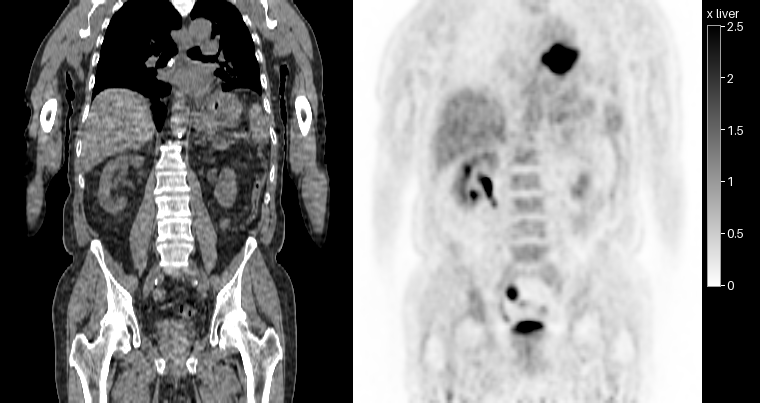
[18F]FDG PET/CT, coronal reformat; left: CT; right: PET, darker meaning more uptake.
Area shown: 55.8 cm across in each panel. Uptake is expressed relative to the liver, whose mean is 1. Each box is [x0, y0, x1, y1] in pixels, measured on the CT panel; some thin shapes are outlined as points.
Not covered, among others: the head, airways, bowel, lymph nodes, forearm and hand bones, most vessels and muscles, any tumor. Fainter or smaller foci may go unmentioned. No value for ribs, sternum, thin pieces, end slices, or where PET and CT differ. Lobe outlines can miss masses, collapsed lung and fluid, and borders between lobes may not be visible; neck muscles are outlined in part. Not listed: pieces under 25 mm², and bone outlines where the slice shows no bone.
The plane lies in the middle of the trunk.
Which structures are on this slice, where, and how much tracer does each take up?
[{"structure": "left adrenal", "location": "[196, 137, 204, 146]"}, {"structure": "right adrenal", "location": "[144, 137, 152, 149]"}, {"structure": "bladder", "location": "[158, 325, 165, 327]"}, {"structure": "left kidney", "location": "[214, 166, 236, 208]", "uptake": "about 0.9 x liver"}, {"structure": "right kidney", "location": "[98, 153, 144, 211]", "uptake": "about 1.2 x liver"}, {"structure": "liver", "location": "[82, 87, 154, 171]", "uptake": "mean uptake on this slice 1.1 times the whole liver's mean"}, {"structure": "lower lobe of the right lung", "location": "outline 145,66 149,72 153,72 155,81 161,81 162,84 165,84 163,93 162,90 157,91 155,100 157,108 153,105 153,100 150,99 149,94 145,93 144,87 142,87 142,90 138,90 135,83 127,83 126,86 117,86 116,83 110,83 109,86 102,86 101,90 95,90 93,93 97,72 144,69 and [155, 109, 165, 130] and [169, 44, 174, 46]", "uptake": "about 0.3 x liver"}, {"structure": "middle lobe of the right lung", "location": "[97, 59, 144, 71]", "uptake": "about 0.3 x liver"}, {"structure": "upper lobe of the left lung", "location": "outline 197,0 225,0 231,6 235,6 239,12 243,24 250,34 253,55 258,62 259,80 256,81 255,90 249,90 249,84 253,80 253,71 243,78 242,83 247,84 247,86 228,86 228,75 230,83 237,84 240,80 242,69 238,68 236,62 230,58 230,50 225,46 223,40 223,28 213,24 206,15 196,15 194,6", "uptake": "about 0.3 x liver"}, {"structure": "upper lobe of the right lung", "location": "[99, 0, 179, 61]", "uptake": "about 0.3 x liver"}, {"structure": "pancreas", "location": "[210, 137, 230, 149]", "uptake": "about 0.6 x liver"}, {"structure": "spleen", "location": "[248, 103, 268, 143]", "uptake": "about 0.8 x liver"}, {"structure": "stomach with its contents", "location": "[194, 94, 241, 133]", "uptake": "about 0.8 x liver"}, {"structure": "left atrium", "location": "[169, 69, 205, 93]", "uptake": "about 0.8 x liver"}, {"structure": "aorta", "location": "[170, 97, 189, 133] and [189, 19, 211, 40]", "uptake": "about 0.9 x liver"}, {"structure": "left iliac artery", "location": "[203, 275, 208, 290]"}, {"structure": "left iliac vein", "location": "outline 189,259 194,262 206,287 204,299 199,293 196,281 186,277 185,269 188,268", "uptake": "about 0.7 x liver"}, {"structure": "right iliac vein", "location": "[143, 266, 159, 296]", "uptake": "about 0.8 x liver"}, {"structure": "pulmonary artery", "location": "[203, 44, 216, 55]"}, {"structure": "left gluteus medius", "location": "[249, 250, 278, 324]", "uptake": "about 0.3 x liver"}, {"structure": "right gluteus medius", "location": "[67, 253, 97, 340]", "uptake": "about 0.5 x liver"}, {"structure": "left gluteus minimus", "location": "[240, 272, 261, 327]", "uptake": "about 0.4 x liver"}, {"structure": "right gluteus minimus", "location": "[81, 275, 107, 333]", "uptake": "about 0.5 x liver"}, {"structure": "left psoas muscle", "location": "[188, 172, 215, 268]", "uptake": "about 0.4 x liver"}, {"structure": "left iliopsoas muscle", "location": "[213, 256, 241, 290]", "uptake": "about 0.3 x liver"}, {"structure": "right psoas muscle", "location": "[131, 175, 154, 268]", "uptake": "about 0.4 x liver"}, {"structure": "right iliopsoas muscle", "location": "[106, 256, 135, 293]", "uptake": "about 0.5 x liver"}, {"structure": "left iliac bone and acetabulum", "location": "outline 249,237 253,237 253,240 256,241 256,246 245,262 240,278 239,305 242,311 245,312 244,324 229,324 228,327 218,327 216,331 218,340 222,337 224,346 219,346 218,343 212,346 210,343 211,325 216,311 218,294 224,290 226,284 232,280 242,265 246,241 249,240", "uptake": "about 0.5 x liver"}, {"structure": "left ischiopubic ramus", "location": "[186, 356, 196, 371]"}, {"structure": "right iliac bone and acetabulum", "location": "outline 92,241 99,241 106,268 112,277 121,284 123,290 129,294 138,328 140,341 138,346 133,346 132,330 122,330 121,327 110,327 109,324 103,324 104,316 108,311 108,287 98,259 95,253 92,252", "uptake": "about 0.8 x liver"}, {"structure": "right ischiopubic ramus", "location": "[155, 359, 164, 374]"}, {"structure": "left femur", "location": "[221, 319, 281, 402]", "uptake": "about 0.3 x liver"}, {"structure": "right femur", "location": "[70, 322, 129, 402]", "uptake": "about 0.4 x liver"}, {"structure": "left humerus", "location": "[295, 97, 311, 136]", "uptake": "about 0.3 x liver"}, {"structure": "right humerus", "location": "[40, 100, 56, 133]", "uptake": "about 0.2 x liver"}, {"structure": "left scapula", "location": "outline 259,0 267,0 267,18 270,19 271,22 275,22 275,27 268,27 265,9 262,3 259,2"}, {"structure": "right scapula", "location": "outline 90,0 106,0 106,2 99,2 98,5 95,6 94,11 91,12 88,19 88,36 81,36 81,28 83,28 84,31 85,28 88,27 88,16 92,8"}, {"structure": "vertebrae (parts of 7 levels)", "location": "[172, 0, 194, 5] and [176, 6, 190, 15] and [157, 147, 184, 168] and [155, 172, 189, 193] and [156, 197, 190, 215] and [158, 219, 193, 240] and [157, 244, 191, 265]", "uptake": "about 0.9 x liver"}, {"structure": "right ribs", "location": "[113, 3, 121, 11] and [102, 19, 108, 30] and [97, 37, 102, 46] and [92, 53, 98, 65] and [89, 75, 94, 90] and [82, 106, 88, 121] and [76, 141, 80, 155] and [79, 175, 83, 186]"}, {"structure": "left ribs", "location": "[231, 0, 234, 2] and [243, 16, 250, 24] and [252, 34, 258, 43] and [256, 50, 261, 61] and [261, 75, 266, 90] and [264, 100, 270, 111] and [270, 128, 275, 143] and [270, 166, 273, 180] and [266, 194, 269, 196]"}]
On PET there is increased uptake at [162, 322, 188, 333], in or next to the bladder (peak above the display maximum of 2.5 x liver). On PET there is increased uptake at [111, 166, 116, 177], [117, 191, 124, 199] and [127, 178, 138, 196], in or next to the right kidney (brightest of these: peak above the display maximum of 2.5 x liver).
An area of increased uptake lies in the chest, left of the midline, next to the left atrium, covering [187, 41, 226, 77]; peak above the display maximum of 2.5 x liver.
Further areas of uptake in the abdomen or pelvis: [154, 287, 163, 299]; peak above the display maximum of 2.5 x liver.